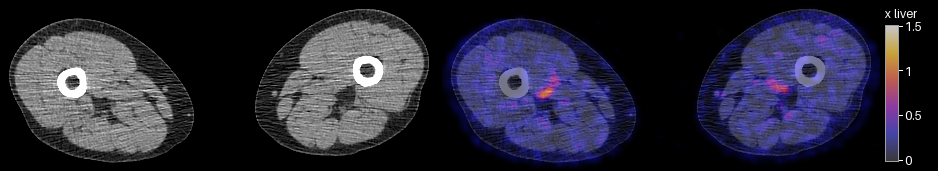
[18F]FDG PET/CT, transverse slice; CT on the left, PET fused with CT on the right.
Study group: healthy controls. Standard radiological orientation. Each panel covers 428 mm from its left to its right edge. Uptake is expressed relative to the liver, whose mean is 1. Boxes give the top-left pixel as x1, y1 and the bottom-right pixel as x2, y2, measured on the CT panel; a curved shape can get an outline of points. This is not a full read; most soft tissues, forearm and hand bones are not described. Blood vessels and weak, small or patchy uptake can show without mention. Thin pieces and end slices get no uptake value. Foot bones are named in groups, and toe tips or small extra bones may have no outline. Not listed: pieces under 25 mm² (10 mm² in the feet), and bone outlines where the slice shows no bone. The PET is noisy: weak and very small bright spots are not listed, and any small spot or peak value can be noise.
The slice passes through the thighs.
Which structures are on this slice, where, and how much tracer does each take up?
On this slice:
- Left femur: x1=352 y1=55 x2=383 y2=86; about 0.1 x liver
- Right femur: x1=57 y1=67 x2=86 y2=97; about 0.1 x liver